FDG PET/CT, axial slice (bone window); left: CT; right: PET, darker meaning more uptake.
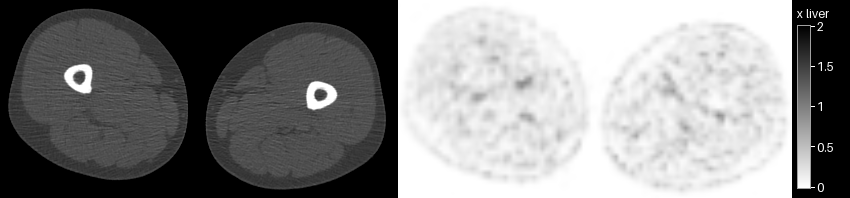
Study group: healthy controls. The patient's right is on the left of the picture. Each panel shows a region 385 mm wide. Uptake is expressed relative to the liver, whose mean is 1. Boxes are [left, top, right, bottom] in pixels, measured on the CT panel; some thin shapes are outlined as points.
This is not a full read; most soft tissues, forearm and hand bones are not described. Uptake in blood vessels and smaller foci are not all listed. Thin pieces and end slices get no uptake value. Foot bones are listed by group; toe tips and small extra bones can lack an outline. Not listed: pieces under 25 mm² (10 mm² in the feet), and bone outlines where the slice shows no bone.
The slice passes through the thighs.
Left femur [305, 80, 337, 110]: mean uptake 0.1 times the liver's. Right femur [63, 63, 93, 93]: mean uptake 0.2 times the liver's.